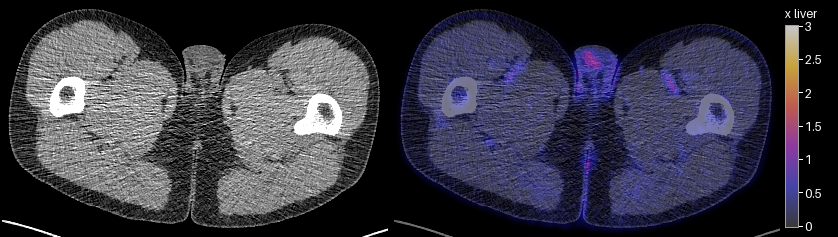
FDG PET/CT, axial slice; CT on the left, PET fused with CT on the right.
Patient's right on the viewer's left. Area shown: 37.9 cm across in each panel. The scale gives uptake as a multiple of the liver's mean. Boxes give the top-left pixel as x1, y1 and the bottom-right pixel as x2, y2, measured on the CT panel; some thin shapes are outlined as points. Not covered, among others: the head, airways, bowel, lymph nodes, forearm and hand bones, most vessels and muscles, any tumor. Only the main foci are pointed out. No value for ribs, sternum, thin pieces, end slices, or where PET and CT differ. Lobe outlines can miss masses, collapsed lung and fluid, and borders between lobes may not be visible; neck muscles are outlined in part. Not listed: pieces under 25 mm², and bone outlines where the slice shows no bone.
Upper thighs.
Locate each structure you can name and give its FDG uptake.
The left gluteus maximus is at x1=221 y1=145 x2=338 y2=212, mean uptake 0.3 times the liver's. The right gluteus maximus is at x1=39 y1=126 x2=167 y2=205, mean uptake 0.2 times the liver's. The left femur is at x1=294 y1=93 x2=341 y2=135, mean uptake 0.3 times the liver's. Right femur, x1=49 y1=76 x2=84 y2=117, mean uptake 0.3 times the liver's.